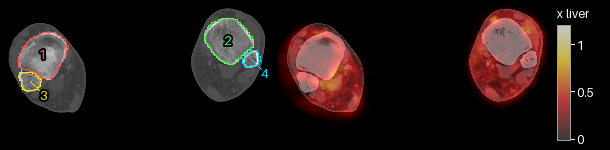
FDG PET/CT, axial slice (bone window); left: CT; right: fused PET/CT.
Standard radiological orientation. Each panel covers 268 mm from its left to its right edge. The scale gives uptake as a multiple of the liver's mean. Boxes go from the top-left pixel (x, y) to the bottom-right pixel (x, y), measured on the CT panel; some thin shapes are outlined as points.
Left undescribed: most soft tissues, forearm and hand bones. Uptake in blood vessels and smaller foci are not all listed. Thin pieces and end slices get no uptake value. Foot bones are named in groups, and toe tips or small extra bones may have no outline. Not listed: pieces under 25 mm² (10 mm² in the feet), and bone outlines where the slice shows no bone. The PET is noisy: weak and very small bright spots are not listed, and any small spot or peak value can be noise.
The slice passes through the ankles or feet.
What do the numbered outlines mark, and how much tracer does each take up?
1: right tibia, about 0.2 x liver
2: left tibia, about 0.1 x liver
3: right fibula, about 0.3 x liver
4: left fibula, about 0.2 x liver